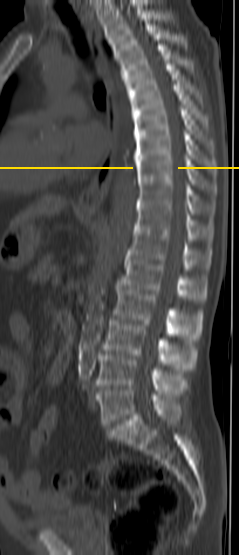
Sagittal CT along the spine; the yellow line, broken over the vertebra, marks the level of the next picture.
The line crosses the T9 vertebral body.
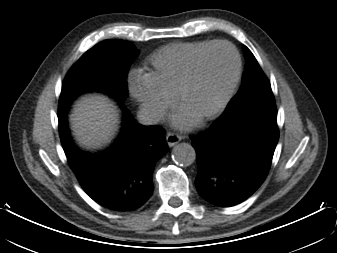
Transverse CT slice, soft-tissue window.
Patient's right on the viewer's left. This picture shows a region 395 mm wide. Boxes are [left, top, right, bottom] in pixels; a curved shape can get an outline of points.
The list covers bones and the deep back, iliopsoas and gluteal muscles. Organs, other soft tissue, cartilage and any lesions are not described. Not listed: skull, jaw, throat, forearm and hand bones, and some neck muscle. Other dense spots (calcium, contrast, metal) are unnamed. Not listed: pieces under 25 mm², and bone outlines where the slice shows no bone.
[{"structure": "part of T8", "location": "[173, 224, 177, 233]"}, {"structure": "T9", "location": "[153, 165, 203, 219]"}, {"structure": "left rib 5", "location": "[237, 33, 262, 64]"}, {"structure": "left rib 6", "location": "[270, 75, 277, 94]"}, {"structure": "left rib 7", "location": "[277, 108, 283, 127]"}, {"structure": "left rib 8", "location": "[272, 144, 280, 165]"}, {"structure": "left rib 9", "location": "outline 253,197 255,198 250,205 240,212 229,214 221,212 224,209 240,205"}, {"structure": "right rib 5", "location": "[79, 38, 88, 51]"}, {"structure": "right rib 6", "location": "[55, 78, 60, 97]"}, {"structure": "right rib 7", "location": "[51, 111, 57, 128]"}, {"structure": "right rib 8", "location": "[57, 145, 66, 162]"}, {"structure": "right rib 9", "location": "[75, 187, 116, 217]"}, {"structure": "sternum", "location": "[143, 27, 182, 39]"}, {"structure": "left scapula", "location": "[286, 137, 308, 167]"}, {"structure": "right scapula", "location": "[40, 150, 59, 174]"}, {"structure": "left paraspinal muscles", "location": "[180, 215, 216, 230]"}, {"structure": "right paraspinal muscles", "location": "[132, 215, 171, 230]"}]